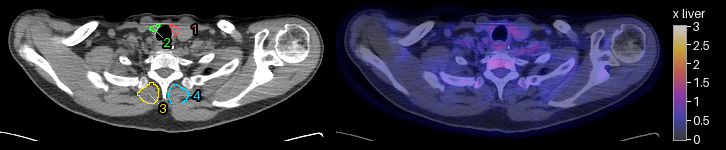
FDG PET/CT, transverse slice; left: CT; right: fused PET/CT.
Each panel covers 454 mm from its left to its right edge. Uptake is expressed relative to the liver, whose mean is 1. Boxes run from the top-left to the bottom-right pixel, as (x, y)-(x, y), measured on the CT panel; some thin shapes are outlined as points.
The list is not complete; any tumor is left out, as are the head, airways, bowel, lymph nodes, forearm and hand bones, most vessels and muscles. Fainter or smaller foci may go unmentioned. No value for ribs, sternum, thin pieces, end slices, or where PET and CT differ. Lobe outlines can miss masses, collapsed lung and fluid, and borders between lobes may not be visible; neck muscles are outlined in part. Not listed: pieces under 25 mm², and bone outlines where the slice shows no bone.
Level of the thoracic inlet.
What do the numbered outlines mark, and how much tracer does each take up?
1: left thyroid lobe
2: right thyroid lobe
3: right deep back muscles, mean uptake 0.4 times the liver's
4: left deep back muscles, mean uptake 0.4 times the liver's
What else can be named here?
Left clavicle: (217, 20)-(234, 33)
Right clavicle: outline (92, 21) (96, 21) (97, 25) (82, 40) (72, 45) (56, 45) (49, 39) (54, 36) (70, 36); mean uptake 0.3 times the liver's
Left humerus: (275, 24)-(309, 63); mean uptake 0.1 times the liver's
Left scapula: outline (263, 30) (266, 30) (267, 34) (262, 47) (268, 51) (274, 50) (283, 64) (271, 65) (269, 69) (273, 75) (272, 78) (250, 90) (237, 104) (223, 106) (214, 103) (235, 97) (251, 83) (256, 69) (254, 58) (256, 35); mean uptake 0.5 times the liver's
Right scapula: outline (35, 26) (39, 27) (45, 35) (41, 36) (34, 46) (35, 51) (48, 63) (57, 78) (71, 93) (64, 90) (43, 68) (24, 53) (25, 36) and (86, 71)-(107, 90); mean uptake 0.2 times the liver's
Vertebrae (parts of two levels): outline (159, 55) (173, 56) (181, 73) (180, 77) (169, 82) (165, 91) (165, 99) (162, 87) (147, 73) (151, 69) (154, 58) and (139, 77)-(146, 87) and (182, 77)-(191, 88); mean uptake 1.0 times the liver's
Right ribs: (119, 56)-(131, 64) and (106, 74)-(138, 85)
Left ribs: (199, 53)-(214, 63) and (180, 59)-(190, 64) and outline (235, 59) (237, 63) (229, 74) (212, 77) (204, 81) (203, 84) (193, 84) (190, 79) (193, 76) (208, 76) (218, 72)